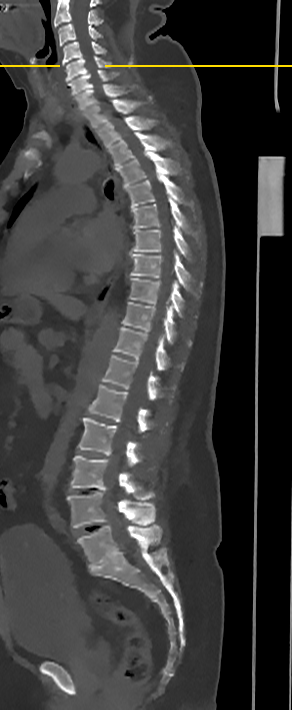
The yellow line on this side view shows where the following axial slice lies.
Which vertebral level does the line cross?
The line runs through the body of C5.
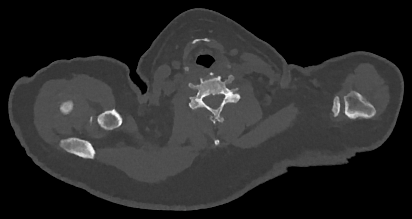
Axial CT, bone window.
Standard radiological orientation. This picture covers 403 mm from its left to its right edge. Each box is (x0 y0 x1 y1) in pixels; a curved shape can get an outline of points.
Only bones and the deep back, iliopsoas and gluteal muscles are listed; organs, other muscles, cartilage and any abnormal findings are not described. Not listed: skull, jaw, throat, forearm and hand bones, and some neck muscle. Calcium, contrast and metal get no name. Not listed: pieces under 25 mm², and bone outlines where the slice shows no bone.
| Structure | Location |
|---|---|
| C5 vertebra | (187 77 240 122) |
| left clavicle | (330 95 341 117) |
| right clavicle | (97 106 126 128) |
| right humerus | (54 87 80 123) |
| left scapula | (342 92 377 125) |
| right scapula | (64 139 99 162) |